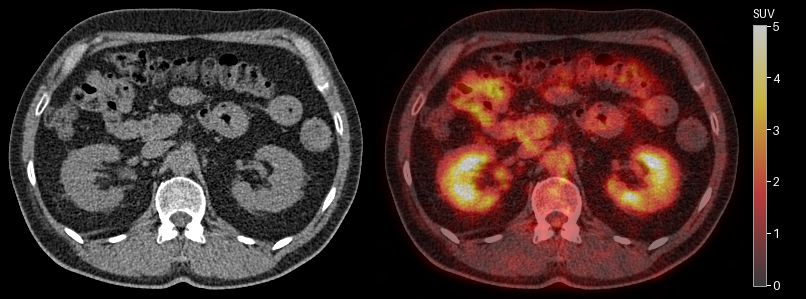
18F-FDG PET/CT, transverse slice; CT on the left, PET fused with CT on the right.
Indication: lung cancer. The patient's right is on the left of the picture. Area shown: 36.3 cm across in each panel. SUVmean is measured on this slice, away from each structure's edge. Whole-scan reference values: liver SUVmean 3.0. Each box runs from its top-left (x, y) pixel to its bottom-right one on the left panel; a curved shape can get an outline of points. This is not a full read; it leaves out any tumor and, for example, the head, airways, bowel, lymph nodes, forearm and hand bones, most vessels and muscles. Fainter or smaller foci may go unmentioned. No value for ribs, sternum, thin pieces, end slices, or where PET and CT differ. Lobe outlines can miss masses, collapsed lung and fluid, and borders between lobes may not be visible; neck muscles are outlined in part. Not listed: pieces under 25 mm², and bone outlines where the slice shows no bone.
Abdomen.
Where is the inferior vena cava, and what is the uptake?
At (141, 141) to (166, 157); SUVmean 2.3, below the liver.
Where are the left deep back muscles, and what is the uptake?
At (190, 232) to (266, 274); SUVmean 0.8.
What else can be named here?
Right ribs: (36, 93) to (49, 114) and (27, 161) to (34, 183) and (64, 227) to (82, 242) and (109, 235) to (125, 242)
Left kidney: (232, 144) to (303, 211); SUVmean 3.1, similar to the liver
Right psoas: (147, 206) to (152, 215)
Right kidney: (61, 144) to (122, 211); SUVmean 3.4, similar to the liver
Vertebrae (parts of two levels): (156, 176) to (205, 242) and (167, 230) to (175, 238) and (186, 232) to (195, 240); SUVmean 1.9
Pancreas: (138, 113) to (174, 140); SUVmean 2.4, below the liver
Aorta: (169, 150) to (195, 174); SUVmean 2.4, below the liver
Left ribs: (333, 112) to (342, 132) and (323, 187) to (334, 209) and (273, 236) to (291, 248) and (238, 236) to (254, 243)
Right deep back muscles: (89, 235) to (175, 272); SUVmean 0.8
Increased uptake in or close to the left kidney lies at (249, 194) to (259, 199) and (268, 156) to (284, 168); brightest of these: peak above SUV 5, the top of the scale. Increased uptake in or close to the right kidney lies at (78, 185) to (95, 198) and (83, 157) to (103, 170); brightest of these: peak above SUV 5, the top of the scale.